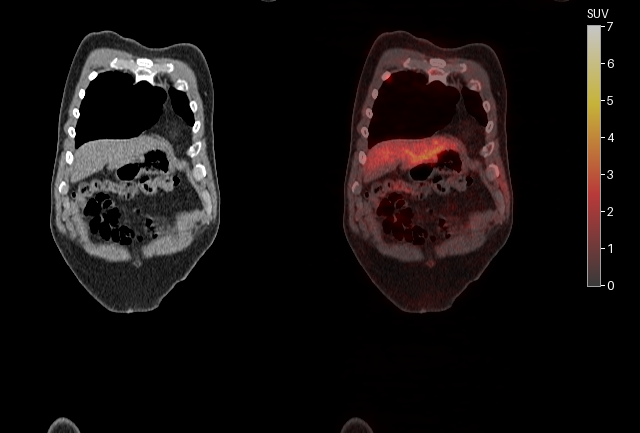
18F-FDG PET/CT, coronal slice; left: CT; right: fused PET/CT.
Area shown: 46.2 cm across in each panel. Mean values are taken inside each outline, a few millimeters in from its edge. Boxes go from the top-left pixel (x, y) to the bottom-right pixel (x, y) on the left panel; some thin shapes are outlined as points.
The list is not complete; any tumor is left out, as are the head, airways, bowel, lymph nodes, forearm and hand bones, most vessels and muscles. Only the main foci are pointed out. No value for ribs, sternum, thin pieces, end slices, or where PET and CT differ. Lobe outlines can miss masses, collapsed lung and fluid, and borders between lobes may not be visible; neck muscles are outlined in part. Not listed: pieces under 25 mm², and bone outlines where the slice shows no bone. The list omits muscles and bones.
The plane lies in the front part of the trunk.
[{"structure": "liver", "location": "(70, 137) to (169, 181)", "uptake": "SUVmean 2.1"}, {"structure": "right middle lobe", "location": "(76, 99) to (162, 145)", "uptake": "SUVmean 0.2"}, {"structure": "left upper lobe", "location": "(169, 90) to (193, 125)"}, {"structure": "right upper lobe", "location": "(84, 73) to (165, 102)", "uptake": "SUVmean 0.3"}, {"structure": "stomach", "location": "(115, 146) to (173, 179)", "uptake": "SUVmean 0.6"}]